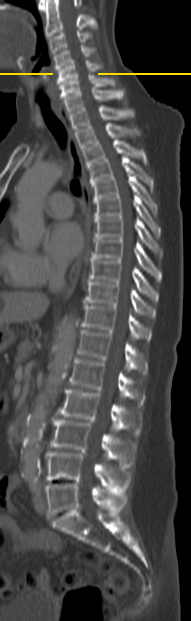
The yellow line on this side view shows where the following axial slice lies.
Level: C5.
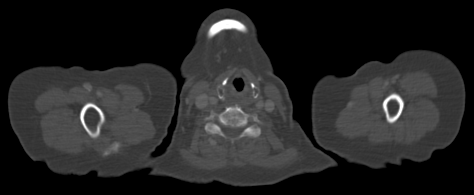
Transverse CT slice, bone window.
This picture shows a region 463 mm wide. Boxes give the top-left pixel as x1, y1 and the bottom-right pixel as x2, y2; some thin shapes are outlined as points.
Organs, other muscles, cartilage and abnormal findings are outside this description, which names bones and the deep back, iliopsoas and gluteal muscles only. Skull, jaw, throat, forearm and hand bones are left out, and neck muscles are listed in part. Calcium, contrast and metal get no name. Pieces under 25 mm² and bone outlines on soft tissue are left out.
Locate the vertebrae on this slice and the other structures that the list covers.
Labeled structures:
- C5: x1=207 y1=106 x2=261 y2=126 and x1=206 y1=128 x2=222 y2=134
- Part of C6: x1=242 y1=125 x2=260 y2=134 and x1=205 y1=122 x2=220 y2=131
- Left humerus: x1=382 y1=93 x2=403 y2=124
- Right humerus: x1=80 y1=102 x2=105 y2=138
- Right scapula: x1=104 y1=143 x2=118 y2=155
- Left paraspinal muscles (part): x1=239 y1=141 x2=263 y2=160
- Right paraspinal muscles (part): x1=205 y1=147 x2=223 y2=157